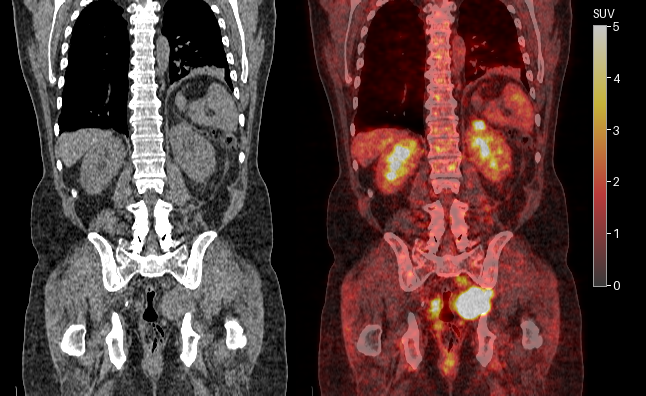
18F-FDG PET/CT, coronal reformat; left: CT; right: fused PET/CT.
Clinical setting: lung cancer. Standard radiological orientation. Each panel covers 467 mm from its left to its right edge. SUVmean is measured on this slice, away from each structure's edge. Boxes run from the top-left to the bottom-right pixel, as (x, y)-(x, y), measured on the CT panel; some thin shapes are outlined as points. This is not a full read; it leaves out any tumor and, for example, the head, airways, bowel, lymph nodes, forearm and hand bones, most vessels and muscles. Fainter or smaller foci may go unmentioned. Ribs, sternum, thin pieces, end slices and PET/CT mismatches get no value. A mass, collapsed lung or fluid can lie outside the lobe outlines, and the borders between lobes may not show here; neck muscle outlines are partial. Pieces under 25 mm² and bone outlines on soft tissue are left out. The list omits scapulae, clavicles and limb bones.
The plane lies in the back part of the trunk.
Outlined structures:
- Left kidney: (170, 122)-(214, 181); mean SUV 2.9
- Right kidney: (80, 137)-(124, 192); mean SUV 3.4
- Liver: (58, 128)-(111, 166); mean SUV 1.9
- Lower lobe of the left lung: (162, 23)-(232, 89); mean SUV 0.7
- Lower lobe of the right lung: (58, 39)-(129, 134); mean SUV 0.5
- Upper lobe of the left lung: (162, 0)-(219, 33); mean SUV 0.5
- Upper lobe of the right lung: (70, 0)-(127, 44); mean SUV 0.5
- Spleen: (175, 84)-(237, 130); mean SUV 1.9
- Aorta: (156, 34)-(169, 74); mean SUV 1.6
- Left gluteus maximus: (237, 268)-(260, 329) and (228, 372)-(240, 391); mean SUV 0.9
- Right gluteus maximus: (46, 267)-(63, 329) and (74, 375)-(83, 384); mean SUV 1.3
- Left gluteus medius: (204, 236)-(251, 314); mean SUV 1.0
- Right gluteus medius: (56, 238)-(102, 318); mean SUV 0.9
- Left psoas muscle: (166, 158)-(187, 204); mean SUV 1.0
- Right psoas muscle: (113, 163)-(132, 205); mean SUV 1.0
- Left pelvic bone: (183, 231)-(216, 288) and (180, 313)-(198, 365); mean SUV 1.2
- Right pelvic bone: (87, 233)-(120, 290) and (105, 313)-(125, 369); mean SUV 1.3
- Sacrum: (115, 246)-(187, 284); mean SUV 1.3
- Vertebrae (parts of 16 levels): (146, 0)-(153, 5) and (134, 6)-(154, 20) and (133, 21)-(153, 33) and (132, 34)-(153, 46) and (132, 47)-(153, 59) and (130, 60)-(153, 72) and (130, 73)-(155, 87) and (130, 88)-(158, 102) and (130, 103)-(160, 119) and (131, 122)-(161, 138) and (131, 139)-(163, 157) and (133, 158)-(164, 177) and (136, 178)-(162, 192) and (154, 199)-(171, 226) and (128, 201)-(146, 226) and (155, 214)-(171, 235) and (131, 216)-(146, 239) and (160, 229)-(183, 247) and (119, 231)-(141, 249); mean SUV 1.8
- Right ribs: (80, 0)-(91, 5) and (128, 6)-(132, 16) and (71, 11)-(77, 20) and (130, 19)-(132, 23) and (65, 26)-(70, 38) and (62, 43)-(67, 53) and (60, 58)-(66, 68) and (58, 77)-(63, 87) and (57, 98)-(61, 108) and (54, 124)-(58, 134) and (56, 160)-(60, 170) and (71, 190)-(75, 196)
- Left ribs: (155, 2)-(159, 10) and (211, 6)-(218, 12) and (155, 17)-(157, 22) and (218, 19)-(224, 29) and (222, 38)-(227, 46) and (227, 54)-(232, 63) and (230, 71)-(236, 80) and (234, 88)-(238, 98) and (239, 114)-(243, 125) and (239, 152)-(243, 160)
Increased uptake in or close to the left kidney lies at (177, 137)-(193, 157), (178, 122)-(187, 128) and (194, 161)-(198, 166); highest among them: peak above the display maximum of SUV 5. On PET there is increased uptake at (90, 145)-(113, 179), in or next to the right kidney (peak above the display maximum of SUV 5).
There is also increased uptake at (159, 287)-(195, 318) and (136, 300)-(142, 312) (brightest of these: peak above the display maximum of SUV 5).